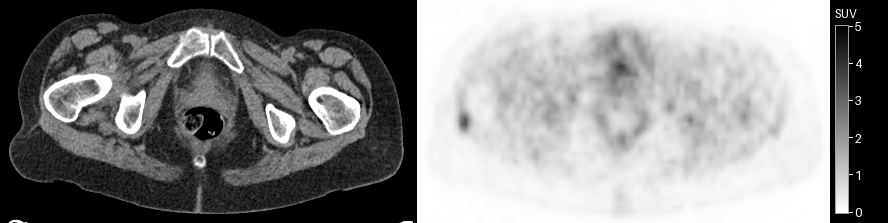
PET/CT with FDG, axial view; CT on the left, PET in inverted gray scale on the right.
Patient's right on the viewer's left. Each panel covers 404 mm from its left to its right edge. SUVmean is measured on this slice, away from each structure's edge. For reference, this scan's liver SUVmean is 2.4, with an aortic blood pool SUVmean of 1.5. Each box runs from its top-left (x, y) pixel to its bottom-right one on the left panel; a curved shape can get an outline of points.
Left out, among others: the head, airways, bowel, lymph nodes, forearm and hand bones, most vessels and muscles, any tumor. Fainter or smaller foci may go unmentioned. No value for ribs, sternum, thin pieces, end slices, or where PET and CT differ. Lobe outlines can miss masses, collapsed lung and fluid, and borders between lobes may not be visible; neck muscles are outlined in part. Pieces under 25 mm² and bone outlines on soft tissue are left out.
The slice passes through the pelvis.
[{"structure": "right femoral artery", "location": "(125, 37) to (132, 41)"}, {"structure": "left gluteus maximus", "location": "(227, 139) to (347, 185)", "uptake": "SUVmean 0.8"}, {"structure": "right gluteus maximus", "location": "outline (46, 120) (132, 146) (150, 159) (170, 166) (175, 176) (172, 179) (153, 178) (68, 150) (46, 130)", "uptake": "SUVmean 0.7"}, {"structure": "left iliopsoas", "location": "(307, 68) to (327, 85)", "uptake": "SUVmean 1.0"}, {"structure": "right iliopsoas", "location": "(88, 46) to (116, 65)", "uptake": "SUVmean 1.2"}, {"structure": "left ischium", "location": "(266, 104) to (294, 143)", "uptake": "SUVmean 1.5"}, {"structure": "left pubic bone", "location": "(211, 32) to (242, 72)", "uptake": "SUVmean 1.9"}, {"structure": "right pubic bone", "location": "(168, 27) to (208, 66)", "uptake": "SUVmean 2.0"}, {"structure": "right ischium", "location": "(115, 91) to (144, 133)", "uptake": "SUVmean 1.5"}, {"structure": "left femur", "location": "(309, 87) to (359, 134)", "uptake": "SUVmean 1.0"}, {"structure": "right femur", "location": "(43, 73) to (111, 121)", "uptake": "SUVmean 0.8"}]